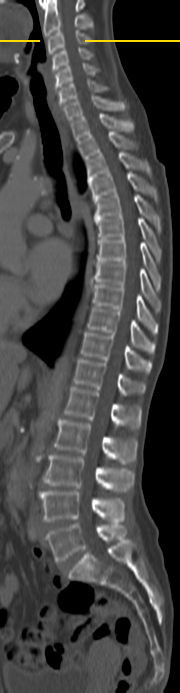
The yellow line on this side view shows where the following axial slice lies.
Level: C3.
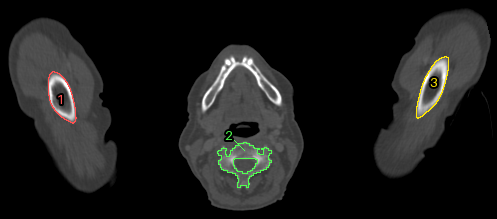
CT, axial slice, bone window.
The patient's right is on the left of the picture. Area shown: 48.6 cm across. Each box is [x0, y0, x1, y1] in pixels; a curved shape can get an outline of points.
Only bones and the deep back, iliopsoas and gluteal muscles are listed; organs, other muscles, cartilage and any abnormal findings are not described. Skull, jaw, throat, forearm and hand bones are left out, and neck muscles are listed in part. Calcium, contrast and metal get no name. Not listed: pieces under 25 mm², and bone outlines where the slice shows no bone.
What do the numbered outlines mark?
1: right humerus
2: C3
3: left humerus